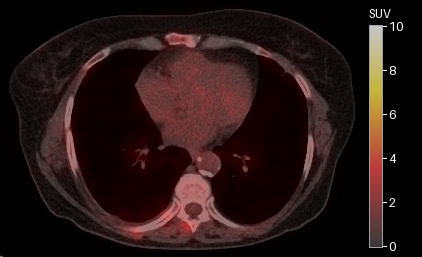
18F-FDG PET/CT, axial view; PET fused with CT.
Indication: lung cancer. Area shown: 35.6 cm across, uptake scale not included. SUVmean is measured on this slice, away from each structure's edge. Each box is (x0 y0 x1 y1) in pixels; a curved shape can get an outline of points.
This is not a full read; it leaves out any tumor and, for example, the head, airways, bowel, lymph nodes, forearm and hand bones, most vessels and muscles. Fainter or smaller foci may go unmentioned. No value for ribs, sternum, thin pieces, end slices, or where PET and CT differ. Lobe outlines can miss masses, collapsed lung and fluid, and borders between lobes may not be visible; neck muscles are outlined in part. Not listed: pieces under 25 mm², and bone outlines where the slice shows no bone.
Thoracic level.
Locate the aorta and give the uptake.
At (198 152 221 175); SUVmean 1.4.
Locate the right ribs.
At (85 49 108 68) and (65 96 73 128) and (68 132 76 177) and outline 174,199 178,202 178,209 166,222 151,229 140,229 139,231 134,229 147,226 161,217 172,206.
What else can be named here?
Right atrium: (134 73 176 123); SUVmean 1.4
Vertebrae (parts of two levels): outline 186,175 199,176 208,186 204,198 204,209 207,212 205,217 198,217 203,212 203,206 198,201 200,190 203,189 199,183 188,183 185,188 182,187 184,191 177,191 178,184 and (177 192 197 203) and (178 201 187 217) and (183 216 208 231)
Myocardium: outline 226,64 247,69 253,76 256,90 250,114 231,131 223,131 220,125 231,121 245,104 246,82 241,75 229,72 204,94 189,95 206,76; SUVmean 1.3
Left upper lobe: (235 56 307 135); SUVmean 0.5
Right lower lobe: (74 119 190 221); SUVmean 0.6
Right middle lobe: (71 50 156 132); SUVmean 0.4
Left lower lobe: (212 124 307 223); SUVmean 0.5
Left ventricle: (188 73 245 124); SUVmean 1.6
Right deep back muscles: (158 222 188 238); SUVmean 1.5 outside the focus
Left atrium: (163 110 217 146); SUVmean 1.4
Sternum: (165 34 196 46)
Right ventricle: (165 52 225 97); SUVmean 1.4
Left ribs: (255 47 270 57) and (295 75 310 98) and (303 136 311 180) and (207 197 236 227)
Left deep back muscles: (198 222 233 238); SUVmean 0.9
A focus of increased uptake lies at the edge of the right deep back muscles, at (182 223 191 230); peak SUV 3.4 in this picture. At the edge of a vertebra, degenerative change or muscle can take up FDG; infection, inflammation or a tumor can look the same.